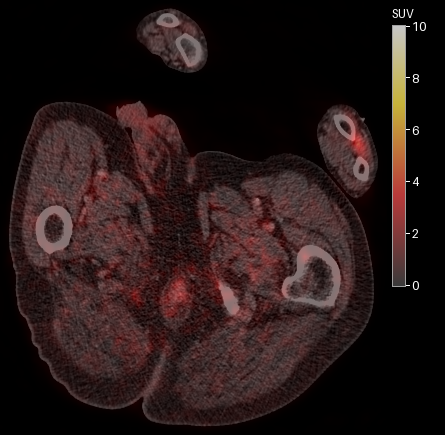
FDG PET/CT, transverse slice; PET fused with CT.
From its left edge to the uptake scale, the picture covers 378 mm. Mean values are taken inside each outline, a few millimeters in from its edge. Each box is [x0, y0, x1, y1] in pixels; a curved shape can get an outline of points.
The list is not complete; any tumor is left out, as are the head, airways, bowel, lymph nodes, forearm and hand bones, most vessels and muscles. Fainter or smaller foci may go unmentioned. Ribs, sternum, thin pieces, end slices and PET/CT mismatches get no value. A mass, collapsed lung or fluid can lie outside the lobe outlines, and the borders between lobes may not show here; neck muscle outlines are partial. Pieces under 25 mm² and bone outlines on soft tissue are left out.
The slice passes through the pelvis.
Left gluteus maximus, [180, 316, 322, 406], mean SUV 0.7. The right gluteus maximus is at [52, 278, 145, 372], mean SUV 0.8. Left pelvic bone at [219, 282, 239, 315]. The left femur is at [282, 242, 340, 305], mean SUV 0.6. The right femur is at [35, 205, 71, 253], mean SUV 0.7.